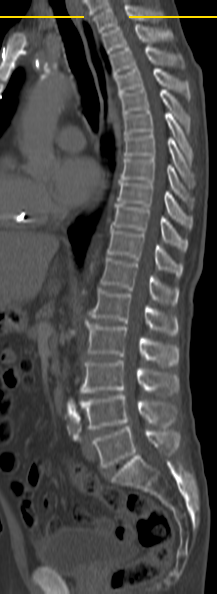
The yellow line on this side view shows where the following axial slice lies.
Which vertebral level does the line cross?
The slice is at T1.
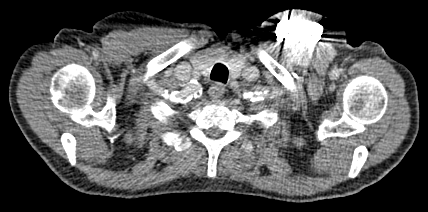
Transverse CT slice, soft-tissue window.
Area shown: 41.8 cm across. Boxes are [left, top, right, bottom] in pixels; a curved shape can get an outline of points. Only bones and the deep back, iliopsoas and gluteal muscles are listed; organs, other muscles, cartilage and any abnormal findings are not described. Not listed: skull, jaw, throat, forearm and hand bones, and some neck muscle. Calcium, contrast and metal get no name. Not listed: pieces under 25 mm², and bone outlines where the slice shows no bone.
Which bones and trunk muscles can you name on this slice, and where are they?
Structures:
T1 vertebra: outline 207,106 226,107 233,121 232,130 240,132 216,155 213,176 208,174 210,154 207,146 190,131 195,127 210,140 218,140 231,131 216,125 207,128 197,125 197,118
Part of T2: [174, 137, 189, 150] and [242, 144, 250, 150]
Left 1st rib: [233, 110, 276, 126]
Right 1st rib: [153, 100, 173, 120]
Right 2nd rib: [163, 131, 179, 143]
Left clavicle: outline 259,51 268,54 289,73 295,85 294,93 260,60 257,55
Right clavicle: outline 185,41 191,44 189,50 141,82 142,74 153,59
Left humerus: [342, 75, 387, 126]
Right humerus: [50, 64, 95, 115]
Left scapula: [318, 112, 366, 139] and [349, 146, 368, 176]
Right scapula: [70, 98, 115, 130] and [61, 133, 75, 163]
Left deep back muscles: [219, 146, 250, 174]
Right deep back muscles: [176, 144, 206, 171]